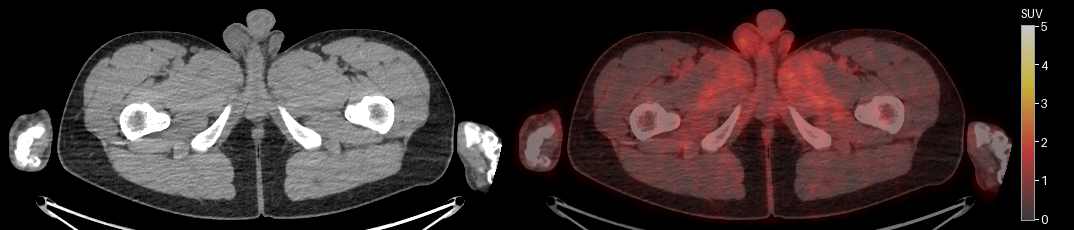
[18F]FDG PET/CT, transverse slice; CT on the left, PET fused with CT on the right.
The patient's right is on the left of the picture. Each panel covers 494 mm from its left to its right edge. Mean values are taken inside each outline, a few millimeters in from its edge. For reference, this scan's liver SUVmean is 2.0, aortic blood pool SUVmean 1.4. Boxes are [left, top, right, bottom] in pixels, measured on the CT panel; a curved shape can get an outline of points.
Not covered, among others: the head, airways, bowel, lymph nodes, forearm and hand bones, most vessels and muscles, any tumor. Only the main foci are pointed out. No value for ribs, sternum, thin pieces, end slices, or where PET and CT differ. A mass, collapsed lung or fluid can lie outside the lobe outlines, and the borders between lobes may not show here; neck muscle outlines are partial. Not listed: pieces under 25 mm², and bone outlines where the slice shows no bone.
The slice passes through the pelvis.
Anatomy and uptake:
- Left gluteus maximus: [287, 144, 402, 198]; SUVmean 0.5
- Right gluteus maximus: [110, 149, 231, 197]; SUVmean 0.6
- Left inferior pubic (ischiopubic) ramus and ischium: outline 279,106 297,123 319,135 319,145 306,148 298,142 286,126; SUVmean 0.9
- Right inferior pubic (ischiopubic) ramus and ischium: outline 228,106 230,109 227,118 215,141 205,150 194,149 191,145 193,139 209,128; SUVmean 0.8
- Left femur: [345, 95, 394, 133]; SUVmean 0.7
- Right femur: [120, 103, 169, 140]; SUVmean 0.7